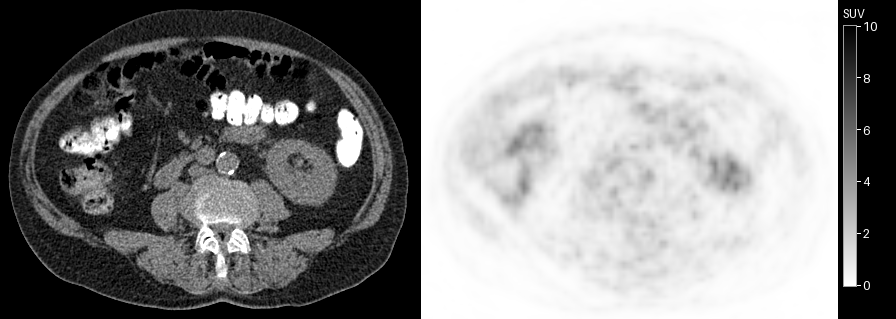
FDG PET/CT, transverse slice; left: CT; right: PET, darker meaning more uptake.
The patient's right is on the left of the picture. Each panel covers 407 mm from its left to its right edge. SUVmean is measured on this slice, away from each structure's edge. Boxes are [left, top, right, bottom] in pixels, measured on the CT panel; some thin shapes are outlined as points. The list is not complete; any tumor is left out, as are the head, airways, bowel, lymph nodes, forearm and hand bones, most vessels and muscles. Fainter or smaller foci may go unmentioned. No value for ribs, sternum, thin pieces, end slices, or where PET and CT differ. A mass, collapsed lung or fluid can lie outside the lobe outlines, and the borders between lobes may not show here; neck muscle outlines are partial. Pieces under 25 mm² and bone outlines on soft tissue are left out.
Abdomen.
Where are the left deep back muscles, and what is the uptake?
At [231, 244, 299, 291]; SUVmean about 0.8.
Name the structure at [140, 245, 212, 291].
Right deep back muscles, SUVmean about 0.9.
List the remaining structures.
Left kidney: [267, 139, 336, 204]
Aorta: [216, 152, 238, 172]; SUVmean about 1.3
Inferior vena cava: [188, 164, 206, 175]
Vertebrae (parts of two levels): outline 222,212 235,215 239,218 238,223 208,223 206,226 210,228 212,235 202,239 202,249 197,251 197,233 203,224 199,215 and [231, 228, 250, 252] and [203, 238, 218, 252] and [228, 238, 242, 251] and [216, 255, 226, 275]; SUVmean about 1.4
Right psoas: [153, 184, 184, 227]; SUVmean about 1.4
Left psoas: [256, 182, 286, 227]; SUVmean about 1.3
Increased uptake in or close to the left kidney lies at [291, 161, 295, 173], [303, 162, 316, 183] and [313, 182, 316, 188]; highest among them: peak SUV 5.3 in this picture.
There is also increased uptake at [88, 138, 100, 152] and [100, 180, 105, 191] (brightest of these: peak SUV 5.0 in this picture), outside the named organs.